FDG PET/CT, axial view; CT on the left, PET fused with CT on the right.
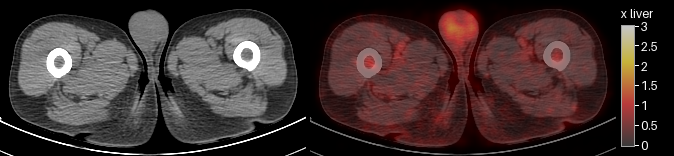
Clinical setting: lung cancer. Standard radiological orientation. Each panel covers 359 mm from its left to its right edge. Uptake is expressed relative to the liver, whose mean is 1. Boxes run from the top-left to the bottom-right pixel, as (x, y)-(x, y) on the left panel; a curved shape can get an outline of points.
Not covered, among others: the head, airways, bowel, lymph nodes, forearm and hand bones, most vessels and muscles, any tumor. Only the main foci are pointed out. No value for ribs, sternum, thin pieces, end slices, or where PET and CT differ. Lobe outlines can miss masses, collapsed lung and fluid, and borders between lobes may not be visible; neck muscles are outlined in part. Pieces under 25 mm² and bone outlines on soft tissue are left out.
Upper thighs.
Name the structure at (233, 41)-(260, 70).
Left femur, mean uptake 0.5 times the liver's.
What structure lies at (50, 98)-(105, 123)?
Right gluteus maximus, mean uptake 0.4 times the liver's.
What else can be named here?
Left gluteus maximus: (217, 85)-(262, 115); mean uptake 0.4 times the liver's
Right femur: (46, 48)-(71, 77); mean uptake 0.6 times the liver's